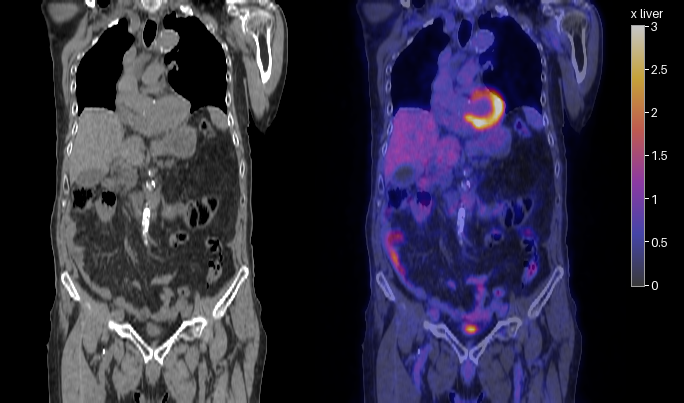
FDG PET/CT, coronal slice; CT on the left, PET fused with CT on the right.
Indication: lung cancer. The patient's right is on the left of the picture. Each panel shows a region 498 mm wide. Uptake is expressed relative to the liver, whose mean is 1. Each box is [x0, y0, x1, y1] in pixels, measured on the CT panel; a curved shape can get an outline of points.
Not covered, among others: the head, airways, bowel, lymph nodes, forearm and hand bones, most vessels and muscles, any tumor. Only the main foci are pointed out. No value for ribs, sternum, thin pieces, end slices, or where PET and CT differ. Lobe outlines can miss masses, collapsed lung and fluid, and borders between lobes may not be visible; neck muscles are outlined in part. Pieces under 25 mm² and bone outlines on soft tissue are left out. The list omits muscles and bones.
The plane lies in the middle of the trunk.
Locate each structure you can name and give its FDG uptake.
Urinary bladder, [147, 325, 160, 336], peak uptake 2.8 times the liver's mean. The gallbladder is at [75, 169, 103, 186], mean uptake 0.4 times the liver's. Liver, [69, 109, 143, 183], here 1.0 times the whole liver's mean. The left lower lobe is at [220, 106, 226, 111]. The right middle lobe is at [78, 91, 115, 111], mean uptake 0.3 times the liver's. Left upper lobe [165, 12, 226, 108]: mean uptake 0.2 times the liver's. Right upper lobe, [77, 22, 132, 108], mean uptake 0.2 times the liver's. Pancreas [118, 169, 137, 193] and [165, 159, 173, 168]: mean uptake 0.7 times the liver's. Spleen, [209, 106, 224, 127], mean uptake 0.6 times the liver's. Stomach [157, 125, 196, 158]: mean uptake 0.8 times the liver's. Myocardium outline 165,94 180,94 189,103 189,115 185,121 179,127 170,127 169,130 161,130 148,118 148,116 153,116 154,119 163,122 164,125 171,125 172,122 177,122 181,118 182,103 179,99 163,99: peak over 3 x liver, where the scale ends. The right atrium is at [114, 97, 139, 127], mean uptake 0.7 times the liver's. Left ventricle [148, 100, 182, 124]: mean uptake 1.3 times the liver's. Right ventricle [135, 116, 160, 133]: mean uptake 0.8 times the liver's. Aorta [119, 56, 147, 111] and [154, 31, 178, 49] and [147, 184, 156, 205] and [144, 209, 149, 233]: mean uptake 0.7 times the liver's. Left iliac artery: [187, 306, 191, 311]. Right external iliac or femoral artery at [113, 309, 116, 315]. Left external iliac vein: [181, 309, 190, 318]. Right external iliac or femoral vein: [114, 309, 123, 321]. Inferior vena cava at [133, 137, 141, 143]. Portal and splenic vein: [116, 159, 130, 168]. The pulmonary artery is at [140, 62, 162, 83], mean uptake 0.7 times the liver's.